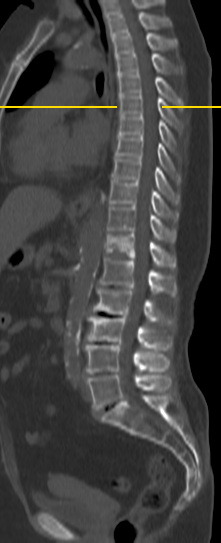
The yellow line on this side view shows where the following axial slice lies.
The line runs through the body of T6.
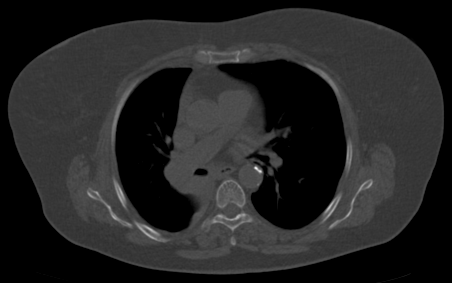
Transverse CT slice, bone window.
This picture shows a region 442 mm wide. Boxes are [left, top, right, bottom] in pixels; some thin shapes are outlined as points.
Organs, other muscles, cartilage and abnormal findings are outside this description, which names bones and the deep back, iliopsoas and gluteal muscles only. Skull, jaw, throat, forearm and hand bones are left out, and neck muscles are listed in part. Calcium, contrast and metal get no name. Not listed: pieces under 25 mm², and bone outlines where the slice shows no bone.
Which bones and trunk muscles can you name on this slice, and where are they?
Labeled structures:
- Part of T5: [231, 236, 235, 245]
- T6: [216, 180, 244, 208] and [202, 212, 260, 231]
- Left rib 4: [307, 65, 340, 98]
- Left rib 5: [346, 139, 351, 172]
- Left rib 6: [320, 193, 340, 223]
- Right rib 4: [112, 84, 134, 144]
- Right rib 5: [113, 178, 126, 209]
- Right rib 6: [135, 222, 169, 241]
- Sternum: [206, 51, 241, 62]
- Left scapula: [330, 179, 372, 227]
- Right scapula: [87, 189, 131, 226]
- Left paraspinal muscles: [238, 225, 271, 243]
- Right paraspinal muscles: [197, 225, 228, 247]